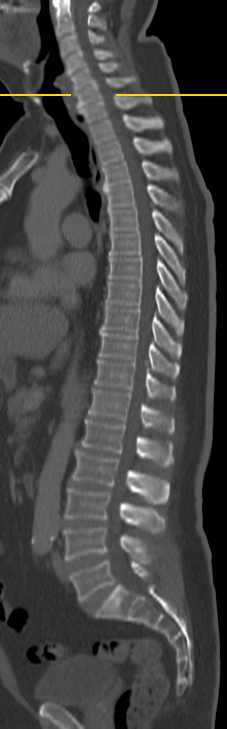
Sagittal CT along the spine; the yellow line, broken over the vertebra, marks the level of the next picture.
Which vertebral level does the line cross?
The line crosses the C6 vertebral body.
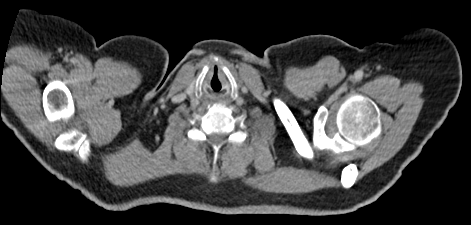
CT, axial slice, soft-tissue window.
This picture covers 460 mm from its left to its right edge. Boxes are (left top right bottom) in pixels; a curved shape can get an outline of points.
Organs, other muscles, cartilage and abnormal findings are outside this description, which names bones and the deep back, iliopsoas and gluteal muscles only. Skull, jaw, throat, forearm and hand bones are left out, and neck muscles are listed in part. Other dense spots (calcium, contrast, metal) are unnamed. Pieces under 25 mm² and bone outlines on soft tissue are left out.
[{"structure": "C6 vertebra", "location": "(201 105 245 133)"}, {"structure": "part of C7", "location": "(229 131 245 139) and (188 129 205 138) and (214 146 217 156)"}, {"structure": "left clavicle", "location": "outline 274,98 284,103 291,113 311,147 312,156 305,156 297,150 274,106"}, {"structure": "right clavicle", "location": "(79 139 90 158)"}, {"structure": "left humerus", "location": "(337 96 379 146)"}, {"structure": "right humerus", "location": "(43 81 74 122)"}, {"structure": "left scapula", "location": "(311 107 357 153) and (341 164 357 187)"}, {"structure": "right scapula", "location": "(55 129 84 151)"}, {"structure": "left deep back muscles (part)", "location": "(221 145 248 174)"}, {"structure": "right deep back muscles (part)", "location": "(175 142 205 168)"}]